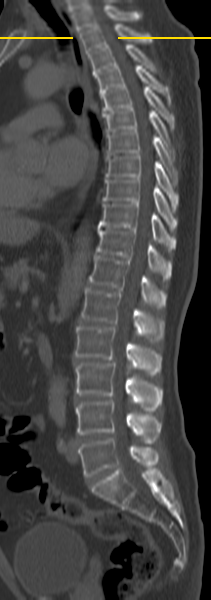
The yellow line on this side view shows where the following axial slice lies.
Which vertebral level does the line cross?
The line runs through the body of T2.
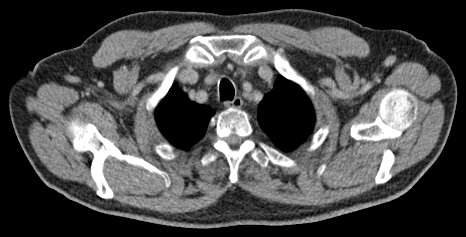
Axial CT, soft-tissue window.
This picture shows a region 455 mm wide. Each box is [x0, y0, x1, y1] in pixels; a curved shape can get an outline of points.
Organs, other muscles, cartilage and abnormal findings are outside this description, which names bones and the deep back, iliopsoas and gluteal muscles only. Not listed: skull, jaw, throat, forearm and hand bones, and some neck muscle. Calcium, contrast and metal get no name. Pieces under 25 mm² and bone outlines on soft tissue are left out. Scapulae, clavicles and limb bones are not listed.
On this slice:
T2 vertebra: [216, 109, 251, 135] and outline 216,142 226,144 230,150 238,150 241,146 251,147 238,162 235,170 237,178 234,181 230,180 232,170 227,156 215,148 213,144
Part of T3: [252, 150, 268, 166] and [202, 155, 215, 163] and [242, 141, 254, 148]
Left 1st rib: outline 274,53 288,62 289,68 296,70 295,74 299,78 311,85 312,94 305,91 300,83 285,77 278,71
Left 2nd rib: [310, 129, 328, 149]
Left 3rd rib: [262, 145, 292, 165]
Right 1st rib: outline 173,69 177,69 172,76 168,91 158,99 154,108 147,109 148,101 161,88
Right 2nd rib: [156, 144, 174, 158]
Sternum: [194, 35, 255, 54]
Left deep back muscles: [241, 158, 271, 183]
Right deep back muscles: [198, 156, 228, 183]